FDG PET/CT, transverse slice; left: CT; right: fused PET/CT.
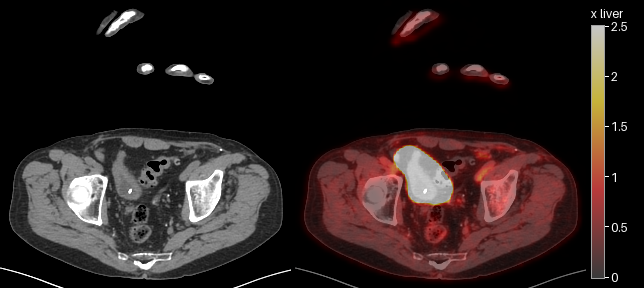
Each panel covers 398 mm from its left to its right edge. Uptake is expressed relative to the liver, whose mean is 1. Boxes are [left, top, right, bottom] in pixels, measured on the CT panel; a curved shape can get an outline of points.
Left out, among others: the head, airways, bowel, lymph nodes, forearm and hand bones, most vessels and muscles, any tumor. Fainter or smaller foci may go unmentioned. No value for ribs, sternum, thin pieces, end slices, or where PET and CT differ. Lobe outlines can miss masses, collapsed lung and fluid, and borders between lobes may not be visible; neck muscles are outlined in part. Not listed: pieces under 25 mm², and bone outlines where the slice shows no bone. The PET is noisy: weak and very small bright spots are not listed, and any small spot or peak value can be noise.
The slice passes through the pelvis.
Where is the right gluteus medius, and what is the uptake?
At [28, 179, 61, 222]; about 0.5 x liver.
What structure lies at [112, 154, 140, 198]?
Bladder, peak above the display maximum of 2.5 x liver.
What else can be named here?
Left gluteus maximus: outline 246,221 252,222 252,230 241,240 212,250 183,265 176,266 171,261 176,254 199,237 224,231; about 0.3 x liver
Right femur: [72, 188, 86, 200]
Sacrum: [132, 253, 172, 269] and [118, 253, 129, 259]; about 0.3 x liver
Left gluteus medius: [203, 176, 266, 230]; about 0.5 x liver
Right external iliac or femoral artery: [85, 157, 94, 164]
Left external iliac vein: [179, 169, 190, 181]
Right external iliac or femoral vein: [93, 162, 102, 172]
Right iliopsoas muscle: [61, 155, 93, 174]; about 0.5 x liver
Right gluteus minimus: outline 53,177 58,181 60,196 67,207 76,215 76,219 64,214 53,199 51,195 51,179; about 0.5 x liver
Left iliac bone and acetabulum: [186, 169, 222, 221]; about 0.6 x liver
Left gluteus minimus: outline 232,171 237,175 233,195 220,213 211,216 224,195 227,178; about 0.3 x liver
Left iliopsoas muscle: [191, 155, 237, 178]; about 0.5 x liver
Left external iliac or femoral artery: [186, 160, 199, 170]
Right iliac bone and acetabulum: [67, 175, 107, 224]; about 0.3 x liver
Right gluteus maximus: outline 32,210 52,225 98,239 116,255 120,264 109,265 81,249 56,242 34,231 30,222; about 0.3 x liver
On PET there is increased uptake at [99, 146, 157, 204], in or next to the bladder (peak above the display maximum of 2.5 x liver). The bladder's area of uptake on PET is larger than its outline on the CT.